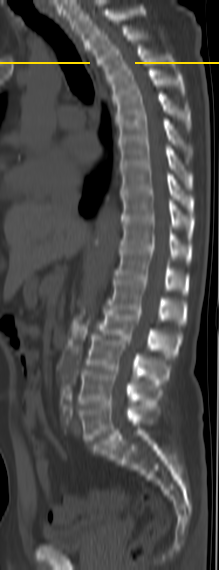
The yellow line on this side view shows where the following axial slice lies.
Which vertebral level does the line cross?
The line runs through the body of T4.
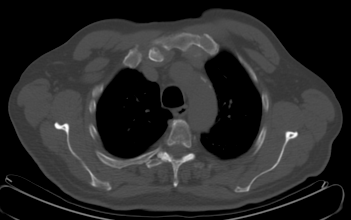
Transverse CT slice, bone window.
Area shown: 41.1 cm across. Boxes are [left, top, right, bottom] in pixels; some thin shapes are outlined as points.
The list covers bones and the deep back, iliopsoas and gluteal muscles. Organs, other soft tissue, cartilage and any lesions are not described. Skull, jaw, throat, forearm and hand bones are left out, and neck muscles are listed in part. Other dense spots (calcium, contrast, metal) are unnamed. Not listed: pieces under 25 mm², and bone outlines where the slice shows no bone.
| Structure | Location |
|---|---|
| T4 vertebra | [167, 123, 190, 147] and outline 192,155 192,159 183,162 177,168 177,183 174,185 172,164 168,160 165,160 167,158 179,160 |
| part of T5 | [146, 152, 169, 167] |
| left 2nd rib | [237, 54, 256, 81] |
| left 3rd rib | [262, 94, 268, 111] |
| left 4th rib | [254, 127, 265, 154] |
| right 1st rib | [123, 54, 140, 68] |
| right 2nd rib | [92, 85, 101, 97] |
| right 3rd rib | [90, 100, 95, 113] |
| right 4th rib | [90, 124, 96, 139] |
| right 5th rib | outline 158,148 160,148 159,150 145,162 121,167 106,164 97,155 99,152 110,159 126,161 |
| sternum | [182, 33, 200, 50] and [155, 37, 169, 50] |
| right clavicle | [147, 46, 164, 61] |
| left scapula | outline 286,131 295,131 297,135 287,142 277,164 259,175 248,190 236,191 236,187 246,186 253,178 274,164 284,143 |
| right scapula | outline 56,122 69,125 68,137 71,148 85,161 85,165 96,177 105,176 110,188 91,183 89,173 70,151 66,133 55,127 |
| left deep back muscles | [180, 163, 208, 183] |
| right deep back muscles | [142, 164, 170, 184] |